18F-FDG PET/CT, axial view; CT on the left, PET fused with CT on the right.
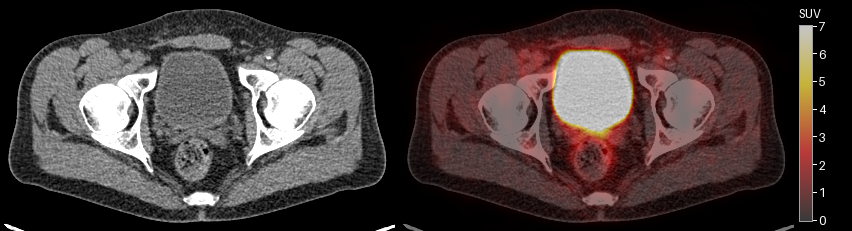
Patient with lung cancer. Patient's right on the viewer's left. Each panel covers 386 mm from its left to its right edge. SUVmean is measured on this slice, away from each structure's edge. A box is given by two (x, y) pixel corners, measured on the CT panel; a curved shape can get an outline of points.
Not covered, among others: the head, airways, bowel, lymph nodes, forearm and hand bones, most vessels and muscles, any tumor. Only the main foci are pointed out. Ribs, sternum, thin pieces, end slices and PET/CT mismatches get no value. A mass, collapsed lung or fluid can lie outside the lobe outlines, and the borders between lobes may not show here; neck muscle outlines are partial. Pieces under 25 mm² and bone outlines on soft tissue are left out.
Pelvis.
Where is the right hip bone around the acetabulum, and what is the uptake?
Outline (152, 71) (156, 71) (156, 81) (143, 98) (139, 128) (140, 143) (149, 159) (146, 166) (134, 155) (106, 146) (93, 135) (95, 131) (116, 130) (132, 109) (115, 86) (120, 79); SUVmean about 0.8.
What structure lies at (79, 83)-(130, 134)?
Right femur, SUVmean about 0.4.
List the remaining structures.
Right gluteus maximus: outline (40, 138) (91, 148) (116, 159) (171, 190) (177, 199) (176, 206) (160, 206) (99, 181) (49, 171) (37, 158); SUVmean about 0.5
Left gluteus maximus: (227, 139)-(359, 203); SUVmean about 0.5
Left external iliac or femoral artery: (264, 48)-(274, 58)
Left gluteus minimus: (318, 81)-(337, 127); SUVmean about 0.7
Right iliopsoas: (89, 47)-(122, 74); SUVmean about 0.8
Coccyx or lowest sacrum: (187, 193)-(214, 204)
Urinary bladder: (155, 52)-(231, 128); peak over SUV 7, where the scale ends
Left hip bone around the acetabulum: outline (240, 67) (271, 71) (276, 75) (276, 84) (268, 92) (266, 89) (260, 93) (260, 109) (265, 108) (274, 124) (302, 131) (294, 140) (263, 152) (251, 163) (246, 159) (257, 138) (257, 121) (252, 95) (238, 75); SUVmean about 0.8
Left iliopsoas: (275, 47)-(310, 74); SUVmean about 0.7
Right gluteus minimus: (53, 99)-(80, 132); SUVmean about 0.8
Right external iliac or femoral artery: (121, 48)-(129, 58)
Left external iliac or femoral vein: (254, 55)-(265, 63)
Left femur: (264, 79)-(315, 131); SUVmean about 0.5
Left gluteus medius: (344, 98)-(353, 114) and (334, 130)-(346, 141)
Right gluteus medius: (30, 75)-(59, 137); SUVmean about 0.7
Right external iliac or femoral vein: (130, 51)-(145, 66)